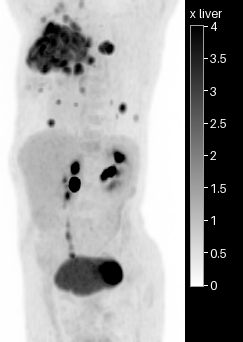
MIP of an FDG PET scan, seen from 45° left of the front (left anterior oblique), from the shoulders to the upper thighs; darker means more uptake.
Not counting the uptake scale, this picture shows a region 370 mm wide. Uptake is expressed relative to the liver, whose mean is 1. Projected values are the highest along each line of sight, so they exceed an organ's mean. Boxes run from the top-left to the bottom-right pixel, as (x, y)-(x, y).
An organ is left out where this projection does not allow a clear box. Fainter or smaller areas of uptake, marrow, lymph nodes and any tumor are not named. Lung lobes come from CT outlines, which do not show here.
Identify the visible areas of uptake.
Liver (14, 129)-(85, 232): projected value about 1.1 x the liver's mean. Left kidney, (97, 141)-(132, 197), peak above 4 times the liver's mean, the top of the scale. Right kidney, (56, 151)-(84, 210), peak above 4 times the liver's mean, the top of the scale. Urinary bladder, (52, 254)-(125, 297), peak above 4 times the liver's mean, the top of the scale.
Increased uptake in the chest covers (24, 14)-(96, 84) (peak above 4 times the liver's mean, the top of the scale). Focal uptake in the left lung field, in or next to the left upper lobe, at (97, 40)-(115, 54): peak above 4 times the liver's mean, the top of the scale. Focal uptake in the left lung field, in or next to the left lower lobe, at (118, 102)-(127, 114): peak above 4 times the liver's mean, the top of the scale. A focus of increased uptake lies in the right lung field, in or next to the right lower lobe, at (46, 119)-(55, 127); peak uptake 3.8 times the liver's mean. Focal uptake in the right lung field, in or next to the right lower lobe, at (55, 99)-(61, 104): peak uptake 2.2 times the liver's mean. A focus of increased uptake lies in the right lung field, in or next to the right lower lobe, at (79, 87)-(85, 94); peak uptake 2.1 times the liver's mean.
Further increased uptake at (65, 231)-(71, 240) (peak uptake 2.6 times the liver's mean) lies outside the named organs, though on this projection it may overlap them. There is also increased uptake at (69, 251)-(75, 258) on this projection (peak uptake 3.4 times the liver's mean).